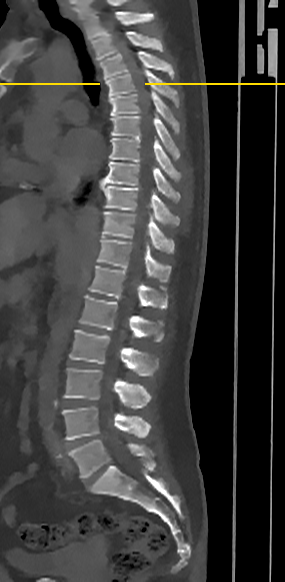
Sagittal CT along the spine; the yellow line, broken over the vertebra, marks the level of the next picture.
The line crosses the T4 vertebral body.
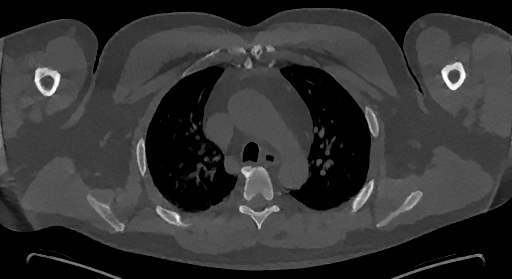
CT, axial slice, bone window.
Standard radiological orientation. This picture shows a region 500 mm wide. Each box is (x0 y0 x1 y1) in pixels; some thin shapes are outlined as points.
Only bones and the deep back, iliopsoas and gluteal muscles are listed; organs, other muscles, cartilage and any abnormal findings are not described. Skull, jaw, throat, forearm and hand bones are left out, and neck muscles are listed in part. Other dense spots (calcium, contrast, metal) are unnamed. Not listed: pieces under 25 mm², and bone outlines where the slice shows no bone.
Labeled structures:
T4 vertebra: (242 167 272 200) and outline 275,205 278,210 272,212 261,222 260,229 249,215 239,212 239,207 243,207 249,208 255,213 260,213
Left 3rd rib: (365 107 377 136)
Left 4th rib: (352 179 373 212)
Right 2nd rib: (183 65 193 75) and (197 54 210 62)
Right 3rd rib: (137 137 145 175)
Right 4th rib: (155 205 192 226)
Sternum: (240 44 269 68)
Left humerus: (442 59 466 89)
Right humerus: (34 66 60 95)
Left scapula: outline 414,190 420,190 423,193 418,203 409,210 396,215 383,226 378,226 379,222 397,210
Right scapula: outline 87,195 108,205 114,217 122,222 123,229 115,229 104,220 93,209 87,200
Left deep back muscles: (264 214 302 239)
Right deep back muscles: (212 216 254 244)